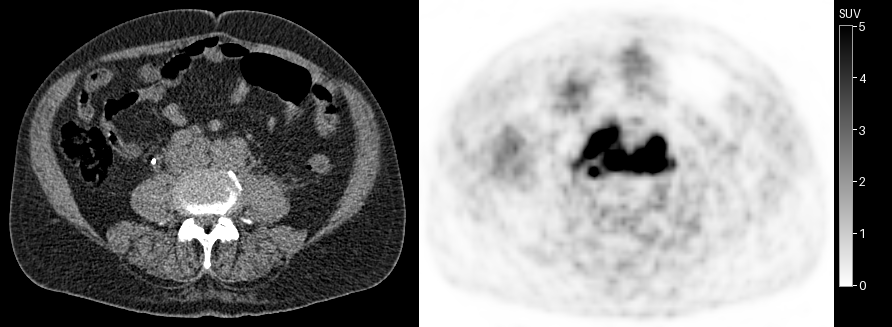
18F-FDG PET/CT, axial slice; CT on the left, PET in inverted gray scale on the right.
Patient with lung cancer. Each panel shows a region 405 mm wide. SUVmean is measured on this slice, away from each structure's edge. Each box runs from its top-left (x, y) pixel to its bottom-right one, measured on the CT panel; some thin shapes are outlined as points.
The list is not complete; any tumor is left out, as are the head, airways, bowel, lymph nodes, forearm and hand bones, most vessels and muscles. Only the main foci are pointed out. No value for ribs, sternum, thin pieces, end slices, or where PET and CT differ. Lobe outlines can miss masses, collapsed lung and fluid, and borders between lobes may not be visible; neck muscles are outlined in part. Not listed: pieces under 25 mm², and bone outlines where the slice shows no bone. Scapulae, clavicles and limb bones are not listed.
Abdomen.
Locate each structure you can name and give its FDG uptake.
The left iliac artery is at (211, 142) to (227, 153). The right iliac artery is at (172, 136) to (191, 145) and (194, 137) to (208, 149). Left deep back muscles (215, 233) to (277, 281): SUVmean about 0.9. Right deep back muscles, (129, 236) to (200, 281), SUVmean about 0.8. The left psoas is at (241, 174) to (285, 221), SUVmean about 1.1. The right psoas is at (132, 174) to (173, 219), SUVmean about 1.1. The vertebrae (parts of two levels) are at (187, 196) to (235, 214) and (219, 218) to (238, 238) and (178, 219) to (192, 238) and (242, 219) to (251, 223) and outline (192, 225) (200, 228) (204, 235) (209, 235) (218, 225) (228, 233) (229, 240) (216, 238) (209, 248) (208, 267) (204, 266) (206, 256) (201, 242) (197, 238) (186, 238), SUVmean about 1.1.
Further areas of uptake in the abdomen or pelvis: (157, 125) to (249, 173) and (169, 166) to (181, 176); highest among them: peak over SUV 5, where the scale ends.